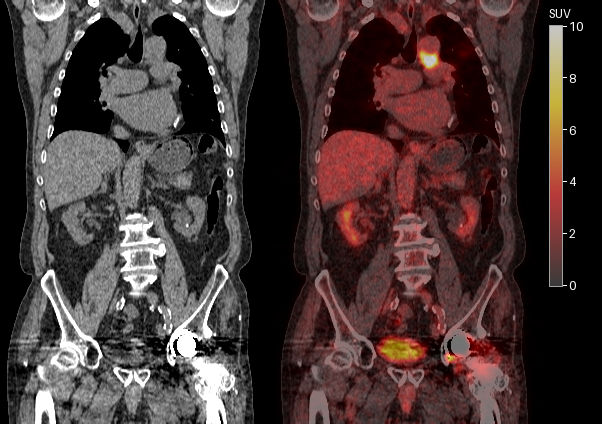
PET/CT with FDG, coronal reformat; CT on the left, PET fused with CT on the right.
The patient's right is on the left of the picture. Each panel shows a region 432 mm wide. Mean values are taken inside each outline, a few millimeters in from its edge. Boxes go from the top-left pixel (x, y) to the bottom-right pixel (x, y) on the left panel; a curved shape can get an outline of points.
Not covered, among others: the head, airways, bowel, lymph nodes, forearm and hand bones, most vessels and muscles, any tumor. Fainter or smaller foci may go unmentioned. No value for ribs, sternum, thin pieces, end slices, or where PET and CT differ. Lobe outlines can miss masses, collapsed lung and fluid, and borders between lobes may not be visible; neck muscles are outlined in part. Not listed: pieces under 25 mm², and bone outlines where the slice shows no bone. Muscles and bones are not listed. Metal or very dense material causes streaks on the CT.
The plane lies in the middle of the trunk.
Left adrenal at (148, 176) to (166, 188). The right adrenal is at (96, 176) to (107, 192). Bladder (104, 338) to (150, 363): SUV up to 7.3 here. Left kidney (174, 195) to (205, 235): mean SUV 2.2. Right kidney, (61, 201) to (93, 245), mean SUV 3.7. Liver (43, 129) to (108, 211) and (117, 158) to (121, 164): mean SUV 2.6. The lower lobe of the left lung is at (178, 114) to (224, 143), mean SUV 0.6. Lower lobe of the right lung, (51, 114) to (111, 138) and (119, 141) to (127, 149), mean SUV 0.5. The middle lobe of the right lung is at (56, 92) to (110, 119), mean SUV 0.7. Upper lobe of the left lung (152, 15) to (218, 117): mean SUV 0.8. The upper lobe of the right lung is at (59, 19) to (128, 97), mean SUV 0.6. The pancreas is at (169, 173) to (191, 188), mean SUV 1.7. Stomach with its contents, (145, 139) to (190, 172), mean SUV 1.2. Left atrium, (120, 92) to (173, 128), mean SUV 2.1. The aorta is at (122, 156) to (140, 205) and (145, 38) to (166, 53), mean SUV 2.2. The left iliac artery is at (158, 304) to (171, 331), mean SUV 2.1. The left iliac vein is at (147, 291) to (157, 305), mean SUV 1.9. Left external iliac vein: (157, 325) to (165, 337). Right iliac vein at (108, 295) to (117, 312). IVC, (104, 139) to (119, 172) and (113, 126) to (128, 138), mean SUV 2.7. The pulmonary artery is at (106, 69) to (147, 93) and (150, 64) to (169, 78), mean SUV 2.1.
On PET there is increased uptake at (69, 210) to (75, 230) and (77, 233) to (82, 241), in or next to the right kidney (brightest of these: SUV up to 5.7 here).
A focus of increased uptake lies in the chest, left of the midline, next to the pulmonary artery and the aorta, at (144, 51) to (165, 68); peak above the display maximum of SUV 10.
There is also increased uptake at (172, 355) to (182, 361) (SUV up to 7.7 here).